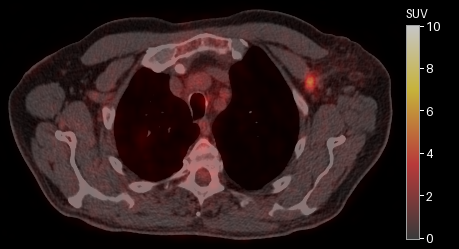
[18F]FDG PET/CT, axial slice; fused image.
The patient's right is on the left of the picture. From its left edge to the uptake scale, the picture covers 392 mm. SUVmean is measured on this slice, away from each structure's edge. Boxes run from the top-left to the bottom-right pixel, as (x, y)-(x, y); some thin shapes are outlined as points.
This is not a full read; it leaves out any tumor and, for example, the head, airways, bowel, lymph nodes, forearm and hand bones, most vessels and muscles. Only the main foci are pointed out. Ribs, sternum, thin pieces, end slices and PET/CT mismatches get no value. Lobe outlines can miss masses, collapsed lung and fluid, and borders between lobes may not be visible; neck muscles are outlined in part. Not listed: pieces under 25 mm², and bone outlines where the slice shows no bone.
The slice passes through the chest.
Outlined structures:
- Lower lobe of the left lung: (221, 151)-(285, 187); mean SUV 0.3
- Upper lobe of the left lung: (213, 50)-(297, 163); mean SUV 0.4
- Upper lobe of the right lung: (115, 70)-(199, 179); mean SUV 0.7
- Left paraspinal muscles: (206, 194)-(235, 216); mean SUV 0.7
- Right paraspinal muscles: (161, 190)-(195, 216); mean SUV 0.6
- Right clavicle: (175, 63)-(184, 71)
- Left scapula: outline (339, 136) (343, 136) (344, 141) (333, 148) (331, 166) (307, 199) (307, 204) (314, 209) (308, 214) (298, 209) (277, 209) (272, 214) (269, 211) (275, 203) (288, 208) (299, 202) (314, 186) (330, 161) (327, 141)
- Right scapula: outline (57, 131) (74, 133) (74, 160) (91, 186) (106, 196) (115, 197) (126, 192) (132, 204) (124, 200) (116, 203) (103, 201) (89, 195) (83, 198) (80, 206) (71, 204) (68, 199) (77, 191) (78, 182) (70, 163) (70, 148) (56, 137); mean SUV 0.9
- Sternum: (175, 33)-(231, 58)
- Vertebrae (parts of two levels): (190, 139)-(216, 158) and (176, 159)-(223, 203); mean SUV 1.5
- Right ribs: (141, 47)-(162, 72) and (103, 108)-(114, 129) and (110, 157)-(122, 173) and (173, 159)-(188, 177) and (130, 182)-(155, 192)
- Left ribs: (293, 91)-(306, 113) and (295, 139)-(303, 158) and (273, 176)-(289, 192)
There is a focus of increased uptake in the chest, left of the midline (SUV up to 4.9 here), at (305, 74)-(315, 89).